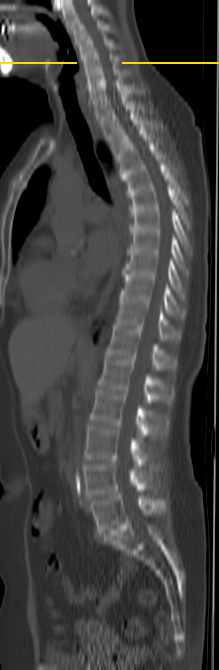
Sagittal CT along the spine; the yellow line, broken over the vertebra, marks the level of the next picture.
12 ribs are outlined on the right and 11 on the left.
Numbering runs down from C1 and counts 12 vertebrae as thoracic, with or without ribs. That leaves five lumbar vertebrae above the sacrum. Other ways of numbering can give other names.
The slice is at C5.
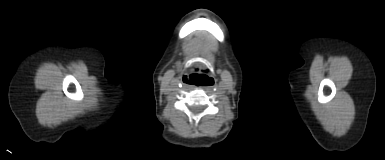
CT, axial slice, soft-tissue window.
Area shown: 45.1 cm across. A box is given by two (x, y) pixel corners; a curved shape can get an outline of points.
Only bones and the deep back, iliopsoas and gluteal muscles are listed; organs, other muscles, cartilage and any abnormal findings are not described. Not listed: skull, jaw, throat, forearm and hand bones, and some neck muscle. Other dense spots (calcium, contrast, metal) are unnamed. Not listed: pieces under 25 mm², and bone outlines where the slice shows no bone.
The C5 vertebra is at (175, 90)-(217, 124). The left humerus is at (319, 78)-(335, 102). Right humerus: (62, 75)-(82, 99).